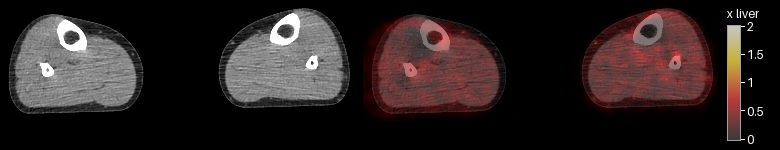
FDG PET/CT, axial slice; left: CT; right: fused PET/CT.
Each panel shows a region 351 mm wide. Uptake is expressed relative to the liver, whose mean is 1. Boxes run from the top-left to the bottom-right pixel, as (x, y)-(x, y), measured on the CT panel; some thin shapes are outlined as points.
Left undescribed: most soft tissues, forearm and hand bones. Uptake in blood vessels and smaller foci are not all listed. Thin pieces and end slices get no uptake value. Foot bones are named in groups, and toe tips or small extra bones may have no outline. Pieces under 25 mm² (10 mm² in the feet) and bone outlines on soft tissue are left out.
Lower legs.
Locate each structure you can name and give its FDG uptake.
| Structure | Location | Uptake |
|---|---|---|
| left fibula | (306, 55)-(317, 69) | - |
| right fibula | (40, 63)-(53, 76) | - |
| left tibia | (270, 13)-(300, 45) | mean uptake 0.1 times the liver's |
| right tibia | (57, 20)-(86, 51) | mean uptake 0.3 times the liver's |